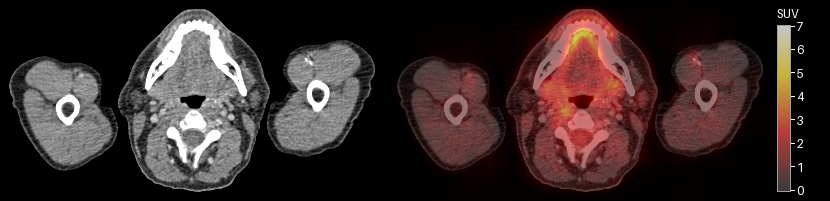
18F-FDG PET/CT, transverse slice; CT on the left, PET fused with CT on the right.
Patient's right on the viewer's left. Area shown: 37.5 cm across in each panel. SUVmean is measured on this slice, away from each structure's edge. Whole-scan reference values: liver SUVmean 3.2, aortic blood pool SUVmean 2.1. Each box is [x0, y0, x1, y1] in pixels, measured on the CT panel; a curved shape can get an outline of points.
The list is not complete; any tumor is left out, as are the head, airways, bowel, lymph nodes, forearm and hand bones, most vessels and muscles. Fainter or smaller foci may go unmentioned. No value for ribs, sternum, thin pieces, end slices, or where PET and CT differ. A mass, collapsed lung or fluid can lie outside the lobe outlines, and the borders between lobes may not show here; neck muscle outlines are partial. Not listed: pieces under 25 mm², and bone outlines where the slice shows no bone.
Level of the upper cervical spine.
Outlined structures:
Left humerus: [307, 80, 328, 111]; SUVmean 0.7
Right humerus: [56, 95, 79, 125]; SUVmean 0.8
Cervical vertebrae (parts of two levels): [185, 111, 204, 126] and [181, 121, 186, 128] and [167, 127, 177, 137] and [211, 131, 220, 136] and [190, 132, 218, 166] and [171, 135, 187, 162]
Focal uptake at the level of the upper neck, over 4 cm in front of the spine, near the midline, at [185, 29, 202, 44]: peak SUV 5.4 in this picture.